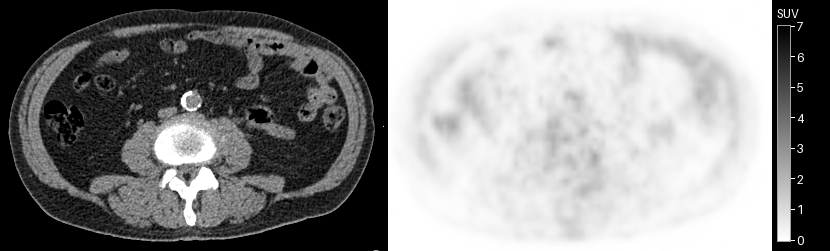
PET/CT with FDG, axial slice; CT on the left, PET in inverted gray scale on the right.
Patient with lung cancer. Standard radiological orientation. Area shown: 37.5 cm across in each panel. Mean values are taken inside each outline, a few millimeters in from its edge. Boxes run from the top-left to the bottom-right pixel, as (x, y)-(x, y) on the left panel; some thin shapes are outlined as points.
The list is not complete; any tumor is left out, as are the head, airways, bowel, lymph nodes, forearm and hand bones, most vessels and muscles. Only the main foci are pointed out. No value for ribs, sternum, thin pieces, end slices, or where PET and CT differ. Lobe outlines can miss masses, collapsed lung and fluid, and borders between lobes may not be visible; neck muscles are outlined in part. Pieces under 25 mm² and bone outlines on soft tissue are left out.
Abdomen.
Aorta (181, 92)-(200, 110): SUVmean 1.5. The inferior vena cava is at (158, 107)-(176, 117). The left deep back muscles are at (198, 181)-(259, 223), SUVmean 0.7. The right deep back muscles are at (112, 186)-(182, 225), SUVmean 0.6. Left psoas, (221, 120)-(249, 170), SUVmean 0.6. Right psoas (124, 124)-(153, 171): SUVmean 0.9. Vertebrae (parts of two levels), (155, 126)-(213, 163) and (200, 167)-(217, 188) and (160, 169)-(176, 187) and outline (198, 175) (209, 185) (200, 188) (191, 200) (194, 222) (187, 223) (184, 217) (186, 198) (170, 188) (169, 183) (172, 178) (177, 178) (188, 188), SUVmean 1.4.